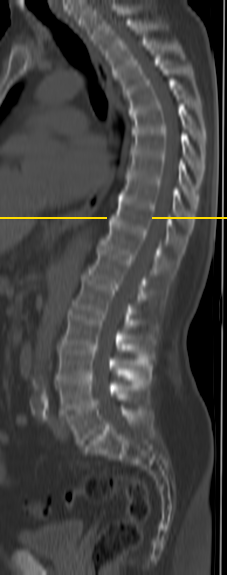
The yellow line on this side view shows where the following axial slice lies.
Level: T10.
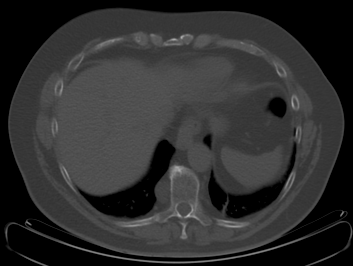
Transverse CT slice, bone window.
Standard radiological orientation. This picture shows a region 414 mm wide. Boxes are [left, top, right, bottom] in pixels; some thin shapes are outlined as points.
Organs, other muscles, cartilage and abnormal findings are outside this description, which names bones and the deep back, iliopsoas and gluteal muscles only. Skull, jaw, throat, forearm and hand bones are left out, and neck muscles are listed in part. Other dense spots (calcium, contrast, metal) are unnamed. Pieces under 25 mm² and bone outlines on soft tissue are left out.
[{"structure": "part of T9", "location": "[181, 222, 186, 238]"}, {"structure": "T10", "location": "[158, 167, 209, 225]"}, {"structure": "left rib 5", "location": "[254, 49, 262, 54]"}, {"structure": "left rib 6", "location": "[274, 64, 286, 77]"}, {"structure": "left rib 7", "location": "[291, 95, 298, 110]"}, {"structure": "left rib 8", "location": "[295, 126, 300, 142]"}, {"structure": "left rib 9", "location": "[281, 171, 295, 199]"}, {"structure": "left rib 10", "location": "[216, 220, 249, 227]"}, {"structure": "right rib 6", "location": "[68, 54, 82, 69]"}, {"structure": "right rib 7", "location": "[55, 80, 62, 96]"}, {"structure": "right rib 8", "location": "[52, 119, 57, 136]"}, {"structure": "right rib 9", "location": "[59, 165, 75, 192]"}, {"structure": "right rib 10", "location": "[117, 216, 159, 226]"}, {"structure": "sternum", "location": "[163, 38, 180, 45]"}, {"structure": "left paraspinal muscles", "location": "[188, 223, 227, 242]"}, {"structure": "right paraspinal muscles", "location": "[140, 222, 179, 239]"}]